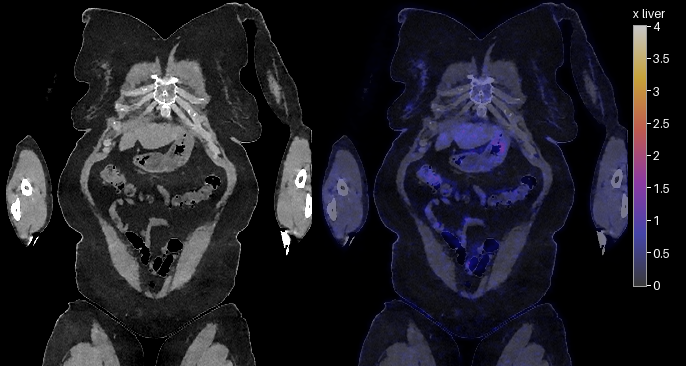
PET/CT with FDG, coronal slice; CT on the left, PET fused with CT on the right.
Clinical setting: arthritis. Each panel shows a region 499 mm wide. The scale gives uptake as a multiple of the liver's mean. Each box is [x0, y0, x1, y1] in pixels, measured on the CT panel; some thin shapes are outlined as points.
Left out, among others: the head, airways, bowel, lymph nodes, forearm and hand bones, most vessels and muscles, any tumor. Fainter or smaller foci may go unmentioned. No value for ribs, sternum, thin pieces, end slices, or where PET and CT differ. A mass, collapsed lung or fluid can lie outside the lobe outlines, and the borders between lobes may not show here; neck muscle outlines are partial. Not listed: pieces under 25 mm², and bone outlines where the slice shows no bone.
The plane lies in the front part of the trunk.
The liver is at [118, 120, 185, 150]. Stomach, [132, 131, 193, 171], mean uptake 0.6 times the liver's. Sternum at [154, 75, 176, 113].